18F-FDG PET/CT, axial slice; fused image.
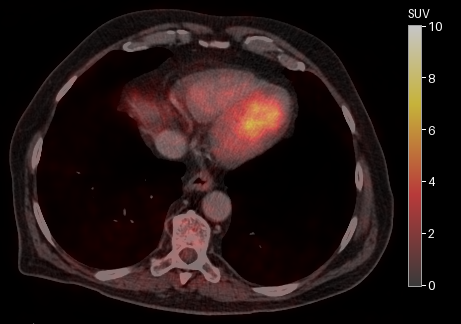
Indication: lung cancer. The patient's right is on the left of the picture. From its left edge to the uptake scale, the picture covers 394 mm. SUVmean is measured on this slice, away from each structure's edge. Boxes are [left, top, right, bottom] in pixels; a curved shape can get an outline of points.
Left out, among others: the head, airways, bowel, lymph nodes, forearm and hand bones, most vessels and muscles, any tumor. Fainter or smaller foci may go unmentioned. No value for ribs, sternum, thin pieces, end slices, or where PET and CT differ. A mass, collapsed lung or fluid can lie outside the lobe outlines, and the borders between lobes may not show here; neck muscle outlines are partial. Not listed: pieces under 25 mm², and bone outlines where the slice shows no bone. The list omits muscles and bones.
Lower chest and upper abdomen.
Structures:
- Liver: [132, 101, 158, 121]
- Lower lobe of the left lung: [223, 135, 355, 283]; mean SUV 0.1
- Lower lobe of the right lung: [38, 109, 184, 268]; mean SUV 0.3
- Middle lobe of the right lung: outline 152,48 164,48 167,57 156,66 126,78 117,89 113,108 106,108 85,131 54,148 43,149 58,104 75,81 109,53 137,53; mean SUV 0.2
- Upper lobe of the left lung: [286, 70, 350, 140]; mean SUV 0.2
- Heart muscle: [209, 85, 294, 166]; mean SUV 2.0
- Left ventricle: [243, 93, 285, 135]; mean SUV 4.3
- Right ventricle: [177, 68, 271, 123]; mean SUV 1.5
- Aorta: [202, 192, 231, 221]; mean SUV 0.8
- IVC: [154, 132, 185, 158]; mean SUV 0.9